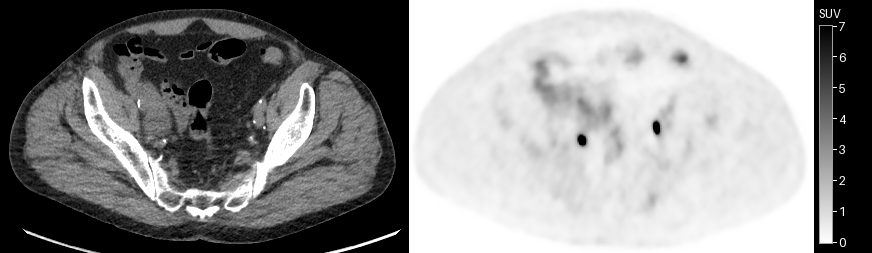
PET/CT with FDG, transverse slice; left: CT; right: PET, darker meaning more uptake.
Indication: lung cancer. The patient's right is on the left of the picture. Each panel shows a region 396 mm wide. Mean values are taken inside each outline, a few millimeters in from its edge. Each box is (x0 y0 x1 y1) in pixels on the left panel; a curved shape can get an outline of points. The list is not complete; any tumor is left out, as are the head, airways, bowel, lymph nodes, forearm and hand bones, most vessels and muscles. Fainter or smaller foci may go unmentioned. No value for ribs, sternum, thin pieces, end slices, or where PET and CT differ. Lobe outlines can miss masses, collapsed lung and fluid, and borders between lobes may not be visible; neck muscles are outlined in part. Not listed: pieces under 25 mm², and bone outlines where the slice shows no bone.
The slice passes through the pelvis.
| Structure | Location | Uptake |
|---|---|---|
| left iliac artery | (256 100 265 110) | - |
| left iliac vein | (253 110 264 128) | - |
| right iliac vein | (139 102 146 111) | - |
| left gluteus maximus | (242 164 371 226) | SUVmean 0.5 |
| right gluteus maximus | (35 160 165 223) | SUVmean 0.5 |
| left gluteus medius | (296 87 375 168) | SUVmean 0.7 |
| right gluteus medius | outline 51,89 58,89 61,93 58,120 62,127 78,143 109,162 113,169 77,157 41,158 30,153 27,143 30,118 39,99 | SUVmean 0.6 |
| left gluteus minimus | (300 85 336 152) | SUVmean 0.6 |
| right gluteus minimus | outline 71,81 77,86 85,122 109,149 109,154 84,142 68,123 62,94 64,86 | SUVmean 0.6 |
| left iliopsoas | (264 64 313 127) | SUVmean 0.7 |
| right iliopsoas | (90 70 137 130) | SUVmean 0.7 |
| left ilium | outline 304,84 314,92 314,116 309,134 283,163 268,172 261,189 253,195 257,163 263,160 277,130 296,108 | SUVmean 1.0 |
| right ilium | outline 84,77 93,83 105,113 132,136 144,152 152,175 152,195 141,188 116,154 90,128 84,110 | SUVmean 1.1 |
| sacrum | outline 149,158 166,173 168,186 176,192 183,193 192,188 233,191 250,176 250,197 236,211 225,208 225,200 217,198 218,208 203,217 186,208 187,200 170,211 156,198 | SUVmean 1.0 |
There is increased uptake outside the named organs at (168 134 177 145) (peak above SUV 7, the top of the scale). Uptake is also increased at (244 120 250 134) (peak above SUV 7, the top of the scale).